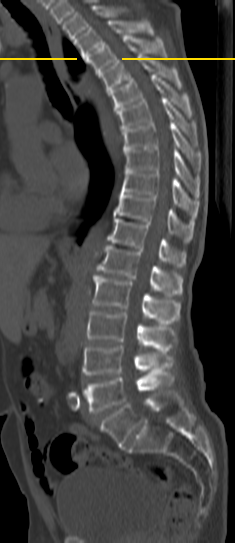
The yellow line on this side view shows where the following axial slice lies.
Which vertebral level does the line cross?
Level: T4.
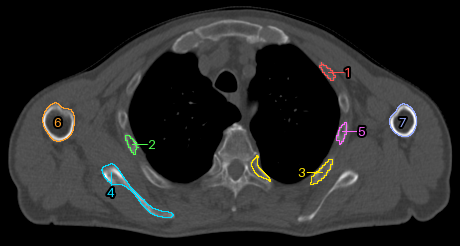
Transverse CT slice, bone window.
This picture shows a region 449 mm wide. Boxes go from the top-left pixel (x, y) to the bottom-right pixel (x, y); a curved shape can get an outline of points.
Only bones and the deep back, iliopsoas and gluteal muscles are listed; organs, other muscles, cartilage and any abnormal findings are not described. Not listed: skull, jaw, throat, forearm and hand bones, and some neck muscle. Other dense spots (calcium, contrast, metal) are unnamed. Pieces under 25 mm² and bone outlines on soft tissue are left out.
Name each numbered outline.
1: left 2nd rib
2: right 4th rib
3: left 5th rib
4: right scapula
5: left 4th rib
6: right humerus
7: left humerus
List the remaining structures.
T4 vertebra: (219, 127) to (255, 160)
Part of T5: outline (227, 161) (227, 174) (234, 181) (241, 177) (246, 164) (249, 172) (266, 182) (269, 189) (252, 183) (244, 184) (235, 195) (224, 184) (202, 189) (202, 184) (220, 173) (222, 164)
Left 1st rib: (278, 34) to (289, 43)
Left 3rd rib: (339, 95) to (347, 112)
Right 1st rib: (173, 42) to (184, 52)
Right 2nd rib: (127, 73) to (139, 94)
Right 3rd rib: (119, 111) to (127, 129)
Right 5th rib: (142, 165) to (170, 187) and (208, 155) to (219, 174)
Sternum: (196, 20) to (261, 42)
Left scapula: outline (346, 168) (357, 172) (355, 181) (331, 191) (310, 219) (299, 220) (299, 216) (311, 213) (319, 205)
Left deep back muscles: (239, 187) to (270, 209)
Right deep back muscles: (196, 187) to (230, 212)